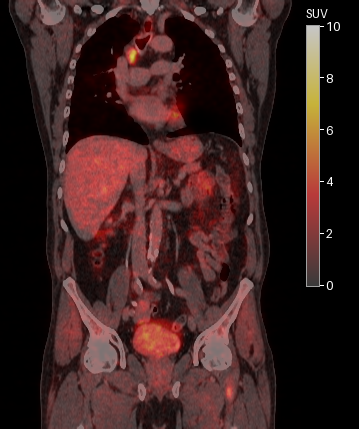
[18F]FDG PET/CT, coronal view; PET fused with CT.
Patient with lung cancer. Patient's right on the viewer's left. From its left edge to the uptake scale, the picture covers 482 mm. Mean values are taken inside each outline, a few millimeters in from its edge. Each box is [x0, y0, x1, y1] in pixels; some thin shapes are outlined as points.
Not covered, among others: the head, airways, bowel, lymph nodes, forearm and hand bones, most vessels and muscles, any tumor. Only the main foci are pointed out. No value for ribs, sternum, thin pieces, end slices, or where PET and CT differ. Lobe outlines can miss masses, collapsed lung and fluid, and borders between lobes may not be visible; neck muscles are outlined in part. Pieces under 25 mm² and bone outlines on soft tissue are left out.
The plane lies in the middle of the trunk.
[{"structure": "right adrenal gland", "location": "[128, 185, 130, 188]"}, {"structure": "right kidney", "location": "[108, 219, 110, 222]"}, {"structure": "liver", "location": "[63, 137, 128, 241] and [139, 146, 146, 158]", "uptake": "SUVmean about 2.7"}, {"structure": "left lower lobe", "location": "[168, 101, 240, 143]", "uptake": "SUVmean about 0.1, well below the liver"}, {"structure": "right lower lobe", "location": "[65, 107, 146, 151]", "uptake": "SUVmean about 0.3, well below the liver"}, {"structure": "right middle lobe", "location": "[70, 88, 120, 121]", "uptake": "SUVmean about 0.6, well below the liver"}, {"structure": "left upper lobe", "location": "[165, 19, 233, 117]", "uptake": "SUVmean about 0.5, well below the liver"}, {"structure": "right upper lobe", "location": "[73, 15, 136, 93]", "uptake": "SUVmean about 0.5, well below the liver"}, {"structure": "pancreas", "location": "[180, 163, 199, 171]", "uptake": "SUVmean about 2.4, similar to the liver"}, {"structure": "stomach", "location": "[159, 137, 203, 162]", "uptake": "SUVmean about 2.4, similar to the liver"}, {"structure": "myocardium", "location": "[171, 118, 177, 123]"}, {"structure": "left atrium", "location": "[131, 94, 168, 125]", "uptake": "SUVmean about 1.8, below the liver"}, {"structure": "aorta", "location": "[147, 204, 161, 258] and [150, 36, 172, 51]", "uptake": "SUVmean about 1.7, below the liver"}, {"structure": "left iliac artery", "location": "[148, 260, 155, 286]"}, {"structure": "right iliac artery", "location": "[133, 277, 141, 293] and [129, 309, 133, 314]"}, {"structure": "left iliac vein", "location": "[188, 315, 195, 331]"}, {"structure": "left common iliac vein", "location": "[141, 268, 149, 282]"}, {"structure": "right common iliac vein", "location": "[133, 264, 141, 276]"}, {"structure": "right iliac vein", "location": "[122, 307, 128, 321]"}, {"structure": "inferior vena cava", "location": "[129, 142, 146, 263]", "uptake": "SUVmean about 1.8, below the liver"}, {"structure": "portal and splenic vein", "location": "[178, 172, 184, 179]"}, {"structure": "pulmonary artery", "location": "[127, 62, 169, 85]", "uptake": "SUVmean about 1.4, below the liver"}, {"structure": "left gluteus medius", "location": "[246, 298, 258, 346]", "uptake": "SUVmean about 1.7"}, {"structure": "right gluteus medius", "location": "[54, 300, 69, 351]", "uptake": "SUVmean about 1.3"}, {"structure": "left gluteus minimus", "location": "[233, 302, 247, 353]", "uptake": "SUVmean about 1.6"}, {"structure": "right gluteus minimus", "location": "[68, 296, 83, 346]", "uptake": "SUVmean about 2.0"}, {"structure": "left iliopsoas", "location": "outline 181,270 186,270 193,274 208,307 226,302 235,288 238,287 234,301 210,327 198,329 183,295 180,277 178,276 and [223, 360, 238, 396]", "uptake": "SUVmean about 1.0"}, {"structure": "right iliopsoas", "location": "[79, 268, 127, 327] and [82, 377, 93, 391]", "uptake": "SUVmean about 0.9"}, {"structure": "left ilium and acetabulum", "location": "outline 245,277 251,281 252,286 246,292 238,307 236,316 230,324 227,333 228,342 226,344 225,342 223,344 212,344 205,349 200,349 197,352 197,364 194,364 193,347 198,335 212,324 215,324 230,308 239,291 240,283", "uptake": "SUVmean about 1.5"}, {"structure": "left inferior pubic (ischiopubic) ramus", "location": "[172, 380, 179, 396]"}, {"structure": "right ilium and acetabulum", "location": "outline 67,277 73,279 78,299 92,316 116,333 124,352 124,368 121,368 118,353 114,353 111,349 102,346 87,346 90,333 81,319 76,303 63,286 63,281", "uptake": "SUVmean about 1.4"}, {"structure": "right inferior pubic (ischiopubic) ramus", "location": "[138, 384, 144, 400]"}, {"structure": "left clavicle", "location": "[195, 7, 204, 14]"}, {"structure": "right clavicle", "location": "[92, 6, 102, 12]"}, {"structure": "left femur", "location": "[201, 343, 230, 370] and [231, 425, 237, 428]", "uptake": "SUVmean about 0.7"}, {"structure": "right femur", "location": "[84, 343, 116, 374] and [76, 423, 83, 428]", "uptake": "SUVmean about 0.8"}, {"structure": "left humerus", "location": "[231, 0, 257, 25]", "uptake": "SUVmean about 0.5"}, {"structure": "right humerus", "location": "[38, 0, 64, 23]", "uptake": "SUVmean about 0.6"}, {"structure": "left scapula", "location": "[218, 7, 221, 12]"}, {"structure": "right scapula", "location": "[74, 6, 80, 12]"}, {"structure": "vertebrae (parts of two levels)", "location": "[140, 0, 158, 8] and [146, 9, 153, 14]", "uptake": "SUVmean about 0.7"}, {"structure": "right ribs", "location": "[105, 9, 117, 20] and [87, 30, 94, 35] and [76, 45, 80, 51] and [70, 60, 75, 68] and [68, 77, 72, 83] and [65, 90, 70, 98] and [63, 107, 69, 117] and [63, 131, 67, 145] and [59, 159, 64, 171] and [58, 187, 61, 198] and [61, 219, 67, 229]"}, {"structure": "left ribs", "location": "[182, 11, 193, 20] and [205, 30, 212, 36] and [218, 45, 224, 51] and [225, 60, 230, 66] and [229, 73, 234, 80] and [233, 86, 238, 93] and [236, 103, 241, 113] and [239, 124, 243, 138] and [243, 154, 248, 164] and [248, 182, 251, 192] and [247, 214, 252, 224]"}]
Focal uptake in the chest, right of the midline, at [128, 49, 137, 63]: peak SUV 7.4 in this picture.
There is increased uptake outside the named organs at [205, 185, 209, 190] (peak SUV 4.4 in this picture). Uptake is also increased at [137, 320, 167, 349], [170, 333, 175, 340], [156, 350, 161, 355], [165, 341, 170, 347] and [175, 345, 177, 347] (brightest of these: peak SUV 5.6 in this picture).